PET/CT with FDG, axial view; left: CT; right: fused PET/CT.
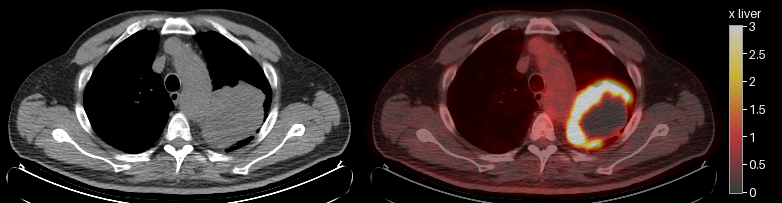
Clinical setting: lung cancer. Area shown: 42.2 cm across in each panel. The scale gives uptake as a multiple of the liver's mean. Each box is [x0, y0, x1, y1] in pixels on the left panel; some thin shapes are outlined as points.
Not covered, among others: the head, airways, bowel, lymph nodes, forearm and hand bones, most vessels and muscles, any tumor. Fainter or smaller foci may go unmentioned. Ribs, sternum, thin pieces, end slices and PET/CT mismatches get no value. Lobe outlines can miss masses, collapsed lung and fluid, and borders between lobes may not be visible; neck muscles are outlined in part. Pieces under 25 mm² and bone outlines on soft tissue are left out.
Thoracic level.
The left upper lobe is at [197, 33, 268, 87], mean uptake 0.3 times the liver's. The right upper lobe is at [84, 32, 173, 151], mean uptake 0.2 times the liver's. Aorta [170, 41, 211, 115]: mean uptake 0.7 times the liver's. Left deep back muscles, [183, 155, 209, 175], mean uptake 0.4 times the liver's. Right deep back muscles [149, 154, 175, 174]: mean uptake 0.4 times the liver's. The left scapula is at outline 295,124 303,126 302,134 288,137 275,151 253,163 247,172 234,170 236,167 242,167 272,151 282,142. Right scapula: outline 56,129 66,132 82,150 89,154 102,157 114,164 129,166 115,170 108,162 85,154 71,142 58,141 53,136. The sternum is at [161, 18, 194, 34]. Vertebrae (parts of two levels) [167, 114, 190, 140] and [183, 145, 190, 148] and outline 164,147 172,148 176,151 191,147 192,149 184,156 177,171 176,158 166,151: mean uptake 0.8 times the liver's. Right ribs: [108, 30, 130, 51] and [79, 70, 90, 87] and [76, 106, 90, 132] and [118, 150, 153, 161]. Left ribs: [222, 30, 249, 53] and [264, 66, 276, 86] and [259, 110, 276, 140] and [207, 151, 232, 160].
An area of increased uptake lies in the chest, left of the midline, next to the left upper lobe, covering [202, 78, 269, 150]; peak above 3 times the liver's mean, the top of the scale.